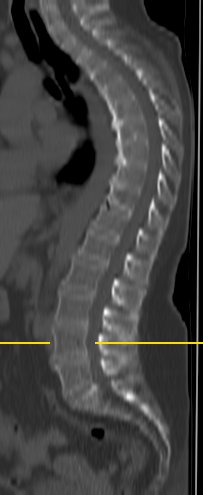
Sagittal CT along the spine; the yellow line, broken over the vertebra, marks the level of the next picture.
The line crosses the L4 vertebral body.
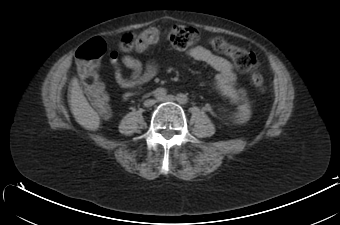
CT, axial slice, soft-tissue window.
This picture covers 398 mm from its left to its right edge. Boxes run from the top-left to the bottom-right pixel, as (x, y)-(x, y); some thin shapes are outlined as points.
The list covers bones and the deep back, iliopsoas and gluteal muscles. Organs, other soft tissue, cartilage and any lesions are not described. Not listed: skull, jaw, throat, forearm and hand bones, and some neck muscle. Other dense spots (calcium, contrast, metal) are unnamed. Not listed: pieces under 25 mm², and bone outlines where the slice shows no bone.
The L4 vertebra is at outline (167, 102) (182, 109) (186, 130) (196, 141) (188, 140) (171, 145) (168, 148) (167, 170) (164, 172) (164, 146) (155, 141) (149, 147) (145, 138) (135, 138) (148, 131) (153, 113) (158, 106). Left deep back muscles: (171, 146)-(219, 179). Right deep back muscles at (116, 145)-(161, 177). The left psoas is at (190, 108)-(213, 137). Right psoas at (119, 109)-(145, 134).